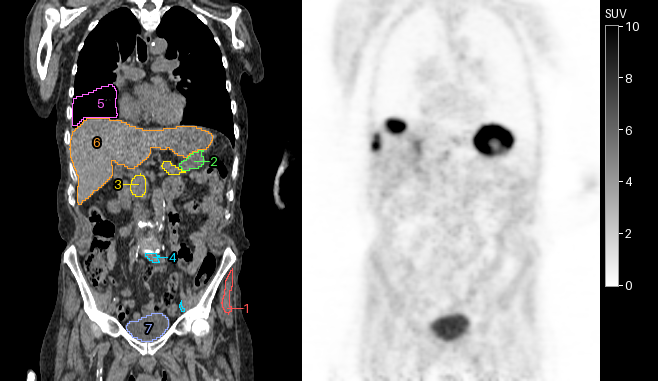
[18F]FDG PET/CT, coronal reformat; left: CT; right: PET, darker meaning more uptake.
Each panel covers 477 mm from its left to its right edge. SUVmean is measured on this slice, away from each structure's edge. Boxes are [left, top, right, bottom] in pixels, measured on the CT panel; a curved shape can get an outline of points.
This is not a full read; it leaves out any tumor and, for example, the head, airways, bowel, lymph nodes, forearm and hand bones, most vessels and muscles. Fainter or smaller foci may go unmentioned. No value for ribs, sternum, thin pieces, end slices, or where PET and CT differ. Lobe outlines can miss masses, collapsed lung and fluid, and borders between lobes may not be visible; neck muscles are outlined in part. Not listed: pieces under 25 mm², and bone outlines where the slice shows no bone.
The plane lies in the middle of the trunk.
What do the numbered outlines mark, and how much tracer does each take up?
1: left gluteus medius, SUVmean about 2.0
2: stomach, SUVmean about 1.9; within 1 cm of its outline or inside it: peak over SUV 10, where the scale ends
3: pancreas, SUVmean about 1.7
4: left iliac or femoral vein
5: right middle lobe, SUVmean about 0.3
6: liver, SUVmean about 4.2 away from the foci
7: urinary bladder, peak SUV 8.2 in this picture
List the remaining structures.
Right kidney: [107, 199, 119, 213]
Left lower lobe: [180, 92, 234, 144]; SUVmean about 0.3
Left upper lobe: [157, 8, 225, 115]; SUVmean about 0.4
Right upper lobe: [73, 8, 139, 97]; SUVmean about 0.3
Myocardium: outline 171,94 179,94 185,99 185,112 182,114 180,121 176,123 169,123 168,125 157,123 152,117 153,114 158,118 173,118 178,112 178,103 175,98 171,97; SUVmean about 1.0
Left atrium: [134, 83, 170, 113]; SUVmean about 1.5
Right atrium: [119, 96, 142, 119]; SUVmean about 1.4
Left ventricle: [154, 98, 177, 117]; SUVmean about 1.4
Aorta: [152, 188, 164, 224] and [151, 39, 167, 52]; SUVmean about 1.6
Left iliac artery: [158, 255, 164, 262] and [180, 289, 182, 299]
Right iliac artery: [129, 246, 138, 269] and [113, 297, 118, 301]
Right external iliac vein: [110, 302, 115, 312]
Inferior vena cava: [134, 201, 142, 211]
Portal and splenic vein: [136, 169, 140, 172] and [158, 173, 163, 175]
Pulmonary artery: [124, 68, 143, 80] and [152, 60, 173, 70]; SUVmean about 1.3
Right gluteus medius: [65, 285, 69, 307]
Left gluteus minimus: [215, 282, 224, 318]; SUVmean about 1.4
Right gluteus minimus: [70, 274, 79, 311]; SUVmean about 1.9
Left iliopsoas: outline 215,270 217,271 214,279 206,287 196,305 185,309 182,305 182,297 186,287 189,287 190,291 198,291 210,281 and [200, 330, 214, 357]; SUVmean about 1.7
Right iliopsoas: [87, 282, 111, 312] and [80, 332, 93, 350]; SUVmean about 1.9
Left ilium, acetabulum and pubic bone: outline 228,246 234,253 234,262 227,268 217,283 207,314 196,316 190,323 189,331 185,333 179,335 172,331 163,344 154,351 154,354 148,354 148,343 161,338 180,315 199,303 200,298 215,279 216,272 221,266 223,253; SUVmean about 1.9
Right hip bone: outline 72,244 75,250 77,266 93,298 95,309 114,317 129,336 138,342 145,343 145,354 141,354 123,335 113,337 106,331 102,331 98,323 88,316 84,309 79,283 72,270 63,260 63,253; SUVmean about 2.1
Left femur: [191, 319, 208, 335]; SUVmean about 1.3
Right femur: [92, 323, 97, 329]
Right humerus: [37, 8, 59, 80]; SUVmean about 1.1
Left scapula: outline 232,8 239,9 237,18 234,21 234,35 239,41 242,41 240,48 233,46 229,26 204,12 212,13 220,19 227,19 232,12; SUVmean about 1.2
Right scapula: [59, 8, 85, 27]; SUVmean about 1.4
Vertebrae (parts of four levels): [127, 0, 145, 5] and [152, 0, 161, 3] and [139, 4, 160, 27] and [145, 28, 154, 31] and [140, 223, 151, 226]; SUVmean about 1.8
Right ribs: [132, 9, 139, 18] and [88, 21, 97, 29] and [78, 43, 82, 50] and [72, 64, 76, 74] and [69, 88, 73, 97] and [66, 107, 70, 117] and [65, 130, 68, 142] and [69, 163, 75, 179] and [68, 184, 71, 196] and [68, 197, 73, 204]
Left ribs: [161, 8, 168, 12] and [197, 15, 205, 23] and [214, 38, 220, 44] and [221, 56, 226, 67] and [226, 81, 229, 91] and [230, 101, 234, 113] and [233, 124, 237, 138] and [233, 158, 236, 177] and [227, 190, 232, 200]
Focal uptake in the liver, at [82, 118, 104, 136]: peak over SUV 10, where the scale ends. Focal uptake in the liver, at [69, 133, 79, 151]: peak over SUV 10, where the scale ends. Focal uptake in the liver, at [110, 141, 118, 155]: peak SUV 5.6 in this picture.